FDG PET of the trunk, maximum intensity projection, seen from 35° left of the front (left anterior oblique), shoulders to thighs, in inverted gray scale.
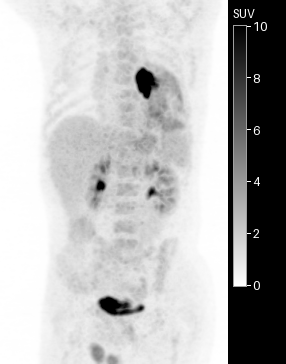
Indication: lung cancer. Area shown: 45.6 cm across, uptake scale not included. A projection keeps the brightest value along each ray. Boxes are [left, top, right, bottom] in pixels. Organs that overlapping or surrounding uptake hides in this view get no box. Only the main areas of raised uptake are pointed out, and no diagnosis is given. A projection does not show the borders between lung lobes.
Organs that stand out:
- Liver: [46, 115, 141, 219]; around SUV 2.1 as projected
- Spleen: [145, 123, 190, 169]; around SUV 2.3 as projected
- Right kidney: [81, 149, 116, 214]; peak above the display maximum of SUV 10
- Left kidney: [133, 156, 183, 220]; peak above the display maximum of SUV 10
- Bladder: [94, 294, 146, 319]; peak above the display maximum of SUV 10
Increased uptake in the chest, left of the midline covers [133, 62, 183, 123] (peak above the display maximum of SUV 10). Focal uptake in the region below the hip bones, right of the midline, at [91, 345, 103, 361]: SUV up to 5.0 here. A focus of increased uptake lies in the region below the hip bones, near the midline, at [108, 356, 117, 363]; SUV up to 4.3 here. A focus of increased uptake lies in the lower chest or upper abdomen, left of the midline, at [170, 120, 180, 129]; SUV up to 4.2 here. A focus of increased uptake lies in the chest, left of the midline, at [128, 56, 136, 63]; SUV up to 2.9 here.